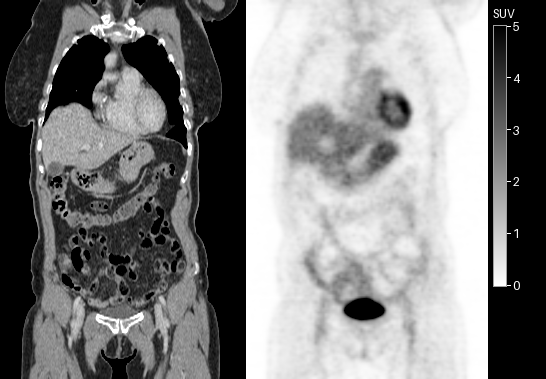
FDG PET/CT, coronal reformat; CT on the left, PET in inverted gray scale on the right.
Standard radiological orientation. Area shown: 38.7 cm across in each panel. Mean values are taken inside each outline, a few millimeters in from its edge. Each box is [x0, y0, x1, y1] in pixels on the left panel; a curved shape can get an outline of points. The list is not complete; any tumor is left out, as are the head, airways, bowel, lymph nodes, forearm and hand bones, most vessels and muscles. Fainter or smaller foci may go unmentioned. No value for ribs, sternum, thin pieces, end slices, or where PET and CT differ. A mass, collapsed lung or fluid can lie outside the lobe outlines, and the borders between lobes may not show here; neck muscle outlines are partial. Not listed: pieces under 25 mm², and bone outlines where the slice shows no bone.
The plane lies in the front part of the trunk.
Bladder, [101, 304, 134, 318], peak above the display maximum of SUV 5. Gallbladder, [46, 163, 64, 175], mean SUV 1.0. The liver is at [41, 103, 136, 170], mean SUV 2.5. The lower lobe of the left lung is at [166, 122, 186, 147]. Lower lobe of the right lung: [45, 105, 53, 117]. Middle lobe of the right lung [48, 73, 97, 108]: mean SUV 0.4. The upper lobe of the left lung is at [123, 36, 182, 127], mean SUV 0.5. Upper lobe of the right lung [55, 36, 107, 80]: mean SUV 0.5. Pancreas at [114, 171, 122, 179]. Stomach with its contents, [119, 141, 153, 179] and [71, 169, 113, 192], mean SUV 2.6. The heart muscle is at [130, 88, 165, 132], mean SUV 3.3. Right atrium, [90, 81, 113, 104], mean SUV 1.1. Left ventricle [139, 94, 161, 128]: mean SUV 3.4. Right ventricle [102, 79, 143, 134]: mean SUV 2.0. Aorta: [102, 53, 117, 82]. Left external iliac or femoral artery at [158, 295, 164, 305]. Right external iliac or femoral artery at [74, 296, 80, 309]. The right femoral artery is at [71, 321, 73, 324]. The left external iliac or femoral vein is at [153, 300, 162, 322], mean SUV 1.3. Right external iliac or femoral vein at [76, 300, 84, 324]. Portal or splenic vein: [80, 144, 89, 151]. Pulmonary artery [120, 66, 139, 78]: mean SUV 2.0. Left iliopsoas muscle, [166, 270, 190, 324], mean SUV 0.8. Right iliopsoas muscle, [49, 283, 73, 325], mean SUV 0.6. Left pubis [120, 311, 143, 333]: mean SUV 1.5. The left iliac bone is at [194, 268, 198, 273]. The right pubis is at [95, 313, 117, 333], mean SUV 1.7. Left clavicle: [128, 19, 133, 25]. The right clavicle is at [102, 15, 109, 23]. The sternum is at [102, 21, 131, 37]. Right ribs at [90, 24, 94, 33] and [71, 36, 77, 42] and [62, 49, 67, 55] and [52, 66, 56, 74] and [46, 84, 51, 93] and [41, 103, 46, 110] and [39, 118, 42, 125] and [37, 139, 40, 149] and [39, 165, 42, 172]. The left ribs are at [137, 26, 146, 35] and [158, 39, 164, 44] and [169, 54, 173, 61] and [177, 71, 181, 80] and [180, 88, 184, 95] and [183, 103, 187, 112] and [184, 120, 190, 128] and [188, 143, 190, 153] and [182, 171, 187, 181].